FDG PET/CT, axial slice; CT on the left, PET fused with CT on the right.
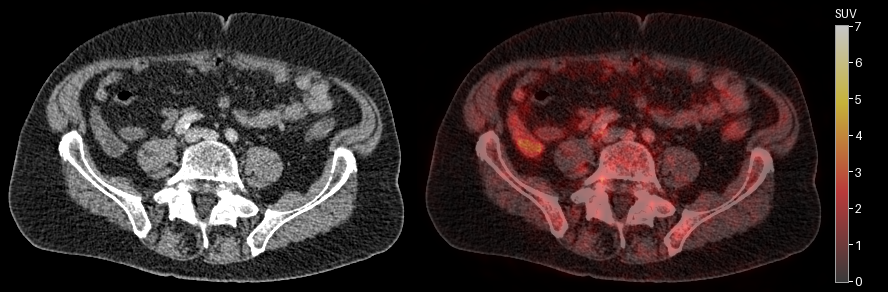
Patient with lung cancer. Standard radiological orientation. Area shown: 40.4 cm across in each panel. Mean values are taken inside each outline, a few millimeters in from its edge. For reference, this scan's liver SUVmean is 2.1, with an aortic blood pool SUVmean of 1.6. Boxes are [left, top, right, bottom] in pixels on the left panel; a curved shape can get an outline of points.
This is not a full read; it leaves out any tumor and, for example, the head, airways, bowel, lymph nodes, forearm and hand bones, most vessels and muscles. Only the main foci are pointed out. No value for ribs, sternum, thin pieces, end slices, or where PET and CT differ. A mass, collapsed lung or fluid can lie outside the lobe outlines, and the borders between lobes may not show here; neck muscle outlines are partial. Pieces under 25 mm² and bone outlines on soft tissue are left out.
The slice passes through the pelvis.
Anatomy and uptake:
Left iliac artery: [225, 129, 238, 142]
Right iliac artery: [174, 112, 201, 134]
Left common iliac vein: [200, 129, 219, 141]
Right common iliac vein: [183, 129, 198, 142]
Left deep back muscles: [210, 231, 246, 262]; SUVmean 0.7
Right deep back muscles: [151, 220, 196, 258]; SUVmean 0.7
Left gluteus medius: outline 350,177 355,178 355,197 346,219 329,230 286,247 271,245 277,231 324,205; SUVmean 0.6
Right gluteus medius: outline 63,163 72,166 96,191 112,200 127,217 127,227 119,227 77,202 63,181 60,171; SUVmean 0.7
Left psoas: [243, 148, 281, 185]; SUVmean 0.9
Left iliacus: outline 328,155 332,162 323,190 301,204 274,207 274,202 282,195 306,188 324,167; SUVmean 0.8
Right psoas: [139, 138, 176, 174]; SUVmean 1.0
Right iliacus: [110, 178, 133, 191]
Left ilium: outline 339,146 349,149 355,160 355,170 326,199 279,225 262,251 253,256 247,239 265,218 265,212 268,209 292,211 323,191 330,177 334,149; SUVmean 1.5
Right ilium: outline 71,131 78,132 85,161 103,182 139,198 150,223 144,238 134,233 133,223 122,206 88,181 60,153 62,137; SUVmean 1.4
Sacrum: [210, 191, 258, 221] and [154, 186, 193, 218]; SUVmean 1.4
Vertebra: [168, 142, 242, 187] and [216, 207, 235, 225] and [169, 208, 190, 221] and [203, 235, 207, 245]; SUVmean 1.8